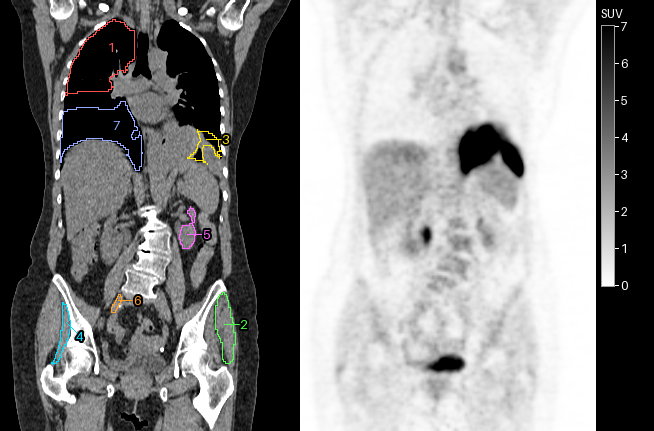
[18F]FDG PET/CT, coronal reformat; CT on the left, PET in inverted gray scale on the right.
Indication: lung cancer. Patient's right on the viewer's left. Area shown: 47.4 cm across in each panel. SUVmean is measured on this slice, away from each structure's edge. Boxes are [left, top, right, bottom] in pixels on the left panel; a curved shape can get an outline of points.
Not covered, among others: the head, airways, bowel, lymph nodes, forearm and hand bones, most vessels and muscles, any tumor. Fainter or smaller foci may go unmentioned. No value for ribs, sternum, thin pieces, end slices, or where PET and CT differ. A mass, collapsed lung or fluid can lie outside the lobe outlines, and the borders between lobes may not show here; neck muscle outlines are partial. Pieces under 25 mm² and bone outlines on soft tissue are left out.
The plane lies in the middle of the trunk.
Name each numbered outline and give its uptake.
1: right upper lobe, SUVmean about 0.4
2: left gluteus medius, SUVmean about 1.1
3: left lower lobe
4: right gluteus minimus, SUVmean about 1.0
5: left kidney, SUVmean about 2.8
6: right iliac vein
7: right lower lobe, SUVmean about 0.5
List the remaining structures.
Left adrenal gland: [171, 186, 174, 194]
Right adrenal gland: [126, 186, 131, 196]
Urinary bladder: [131, 354, 164, 370]; peak over SUV 7, where the scale ends
Right kidney: [100, 214, 120, 261]; SUVmean about 2.6
Liver: [60, 141, 132, 239]; SUVmean about 2.4
Right middle lobe: [64, 90, 119, 110]; SUVmean about 0.4
Left upper lobe: [157, 21, 219, 138]; SUVmean about 0.5
Spleen: [177, 161, 218, 213]; SUVmean about 2.5
Myocardium: [167, 124, 172, 130]; peak SUV 6.3 in this picture
Left atrium: [130, 94, 162, 121]; SUVmean about 1.5
Aorta: [146, 131, 164, 203] and [149, 51, 166, 66]; SUVmean about 2.2
Left iliac vein: [154, 292, 170, 321]; SUVmean about 1.6
Pulmonary artery: [116, 79, 148, 95] and [154, 71, 169, 85]; SUVmean about 1.5
Right gluteus medius: [36, 285, 59, 366]; SUVmean about 1.0
Left gluteus minimus: [203, 309, 219, 363]; SUVmean about 1.1
Left iliopsoas: outline 175,253 178,255 181,276 183,277 181,308 186,309 190,304 199,300 207,290 202,306 185,323 178,323 175,318 175,309 170,303 166,289 168,268; SUVmean about 1.0
Left psoas: [173, 245, 175, 250]
Right psoas: outline 134,238 136,243 134,244 133,256 125,268 113,299 107,303 104,299 107,275 115,260 121,254 123,247; SUVmean about 1.1
Right iliopsoas: [71, 290, 97, 323]; SUVmean about 0.9
Left ilium and acetabulum: outline 217,279 221,279 225,289 214,298 203,320 202,340 206,348 202,353 192,351 181,359 178,364 179,374 175,378 175,356 179,346 182,326 199,312 206,301 209,290; SUVmean about 1.6
Left inferior pubic (ischiopubic) ramus: [158, 386, 166, 400]
Right ilium and acetabulum: outline 55,274 61,275 73,304 91,328 98,367 96,374 93,370 93,364 88,361 82,351 69,349 67,346 67,341 71,334 71,320 67,302 52,280; SUVmean about 1.5
Right inferior pubic (ischiopubic) ramus: [107, 384, 113, 396]
Left clavicle: [178, 7, 186, 14]
Right clavicle: [99, 4, 107, 10]
Left femur: [181, 349, 232, 428]; SUVmean about 1.0
Right femur: [40, 347, 90, 402]; SUVmean about 0.8
Left humerus: [220, 0, 248, 29]; SUVmean about 1.0
Right humerus: [49, 0, 73, 20]; SUVmean about 0.9
Left scapula: [208, 7, 213, 14]
Right scapula: [80, 0, 83, 5]
Vertebrae (parts of four levels): [143, 212, 165, 229] and [140, 232, 170, 252] and [133, 251, 169, 278] and [121, 270, 156, 297]; SUVmean about 2.3
Right ribs: [95, 22, 105, 29] and [79, 37, 85, 46] and [67, 62, 71, 68] and [63, 79, 66, 83] and [60, 92, 63, 100] and [59, 111, 61, 119] and [57, 131, 61, 140] and [56, 150, 59, 158] and [55, 171, 58, 179] and [57, 195, 59, 201] and [59, 219, 61, 226]
Left ribs: [179, 22, 190, 31] and [200, 37, 205, 46] and [212, 58, 216, 65] and [215, 73, 219, 80] and [218, 88, 222, 96] and [220, 107, 223, 115] and [219, 124, 223, 134] and [220, 146, 224, 155] and [223, 167, 226, 177] and [223, 191, 226, 200] and [219, 216, 221, 220]
Increased uptake in or close to the right kidney lies at [120, 227, 130, 244]; peak over SUV 7, where the scale ends.
An area of increased uptake lies in the chest, left of the midline, next to the aorta and the left upper lobe, covering [156, 122, 223, 177]; peak over SUV 7, where the scale ends.